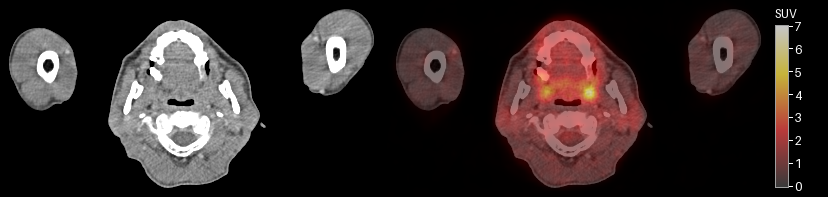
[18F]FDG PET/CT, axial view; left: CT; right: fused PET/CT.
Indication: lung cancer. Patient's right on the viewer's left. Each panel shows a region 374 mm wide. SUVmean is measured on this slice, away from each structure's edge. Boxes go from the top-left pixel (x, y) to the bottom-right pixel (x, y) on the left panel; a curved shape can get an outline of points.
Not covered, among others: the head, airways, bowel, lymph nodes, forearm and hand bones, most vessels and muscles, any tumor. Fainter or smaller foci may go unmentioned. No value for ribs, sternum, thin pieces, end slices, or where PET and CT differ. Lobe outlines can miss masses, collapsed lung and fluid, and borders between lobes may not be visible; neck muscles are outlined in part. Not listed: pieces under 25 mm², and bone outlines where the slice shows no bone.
Level of the upper cervical spine.
[{"structure": "left humerus", "location": "(326, 35) to (345, 72)", "uptake": "SUVmean about 0.3"}, {"structure": "right humerus", "location": "(37, 50) to (58, 81)", "uptake": "SUVmean about 0.2"}, {"structure": "cervical vertebrae (parts of two levels)", "location": "(172, 112) to (196, 127) and outline (161, 114) (171, 120) (171, 130) (165, 136) (180, 148) (203, 136) (194, 130) (192, 123) (207, 117) (210, 122) (205, 134) (208, 135) (207, 141) (185, 156) (172, 153) (143, 122) (144, 117) (150, 117) (151, 125) (157, 129) (157, 117)", "uptake": "SUVmean about 1.3"}]
An area of increased uptake lies at the level of the upper neck, near the midline, in front of the spine, covering (149, 72) to (211, 101); peak SUV 6.1 in this picture. A focus of increased uptake lies at the level of the upper neck, near the midline, in front of the spine, at (179, 92) to (184, 97); peak SUV 2.9 in this picture.